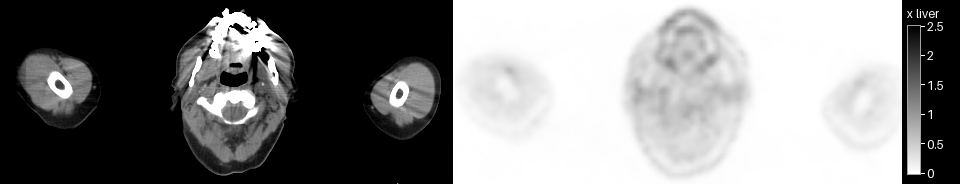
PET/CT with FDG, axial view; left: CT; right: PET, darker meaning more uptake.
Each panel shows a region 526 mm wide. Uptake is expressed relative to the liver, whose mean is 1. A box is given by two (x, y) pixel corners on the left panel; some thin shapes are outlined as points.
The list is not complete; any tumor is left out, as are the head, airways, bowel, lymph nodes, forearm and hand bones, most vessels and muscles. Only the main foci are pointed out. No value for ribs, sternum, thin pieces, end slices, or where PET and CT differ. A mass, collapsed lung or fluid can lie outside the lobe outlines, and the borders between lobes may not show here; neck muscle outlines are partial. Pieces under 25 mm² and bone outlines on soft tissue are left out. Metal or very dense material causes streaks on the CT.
Level of the upper cervical spine.
The left humerus is at (390, 81)-(408, 106), about 0.4 x liver. Right humerus, (48, 72)-(71, 97), about 0.2 x liver. The cervical vertebrae (parts of two levels) are at (226, 91)-(247, 102) and (197, 93)-(226, 115) and outline (248, 94) (253, 97) (251, 108) (254, 109) (255, 112) (242, 123) (227, 123) (225, 121) (233, 123) (242, 120) (252, 109) (245, 106) (243, 101).